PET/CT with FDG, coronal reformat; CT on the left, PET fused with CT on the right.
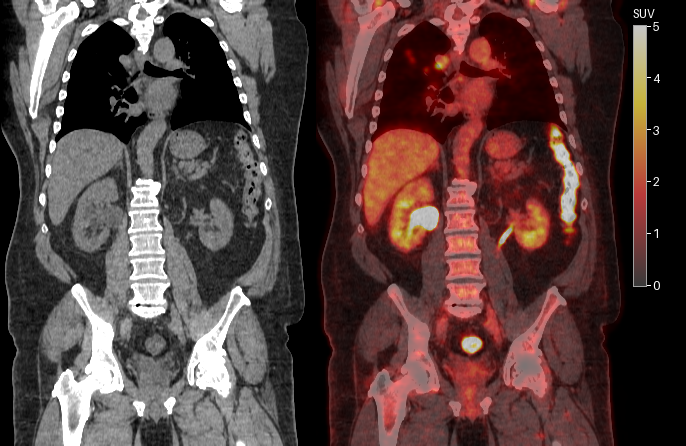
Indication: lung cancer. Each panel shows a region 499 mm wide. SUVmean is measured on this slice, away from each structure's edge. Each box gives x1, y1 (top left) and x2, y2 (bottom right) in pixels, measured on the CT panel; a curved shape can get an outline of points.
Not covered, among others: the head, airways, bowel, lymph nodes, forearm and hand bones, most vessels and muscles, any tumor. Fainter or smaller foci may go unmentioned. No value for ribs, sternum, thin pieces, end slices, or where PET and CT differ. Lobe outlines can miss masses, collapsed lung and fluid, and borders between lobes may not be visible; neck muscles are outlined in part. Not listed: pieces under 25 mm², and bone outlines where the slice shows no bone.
The plane lies in the middle of the trunk.
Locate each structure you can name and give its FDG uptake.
Anatomy and uptake:
Left adrenal: x1=171 y1=164 x2=184 y2=181
Right adrenal: x1=115 y1=157 x2=121 y2=169
Left kidney: x1=197 y1=199 x2=232 y2=249; mean SUV 2.8
Right kidney: x1=72 y1=177 x2=117 y2=251; mean SUV 2.7
Liver: x1=48 y1=129 x2=121 y2=225; mean SUV 2.3
Lower lobe of the left lung: x1=171 y1=98 x2=248 y2=128; mean SUV 0.5
Lower lobe of the right lung: x1=55 y1=77 x2=144 y2=142 and x1=124 y1=87 x2=135 y2=102 and x1=121 y1=103 x2=128 y2=106; mean SUV 0.7
Upper lobe of the left lung: x1=163 y1=14 x2=237 y2=102; mean SUV 0.6
Upper lobe of the right lung: x1=68 y1=23 x2=133 y2=95; mean SUV 0.6
Pancreas: x1=185 y1=163 x2=196 y2=170 and x1=200 y1=164 x2=209 y2=170
Stomach with its contents: x1=169 y1=129 x2=205 y2=158; mean SUV 1.6
Left atrium: x1=149 y1=87 x2=167 y2=106
Aorta: x1=136 y1=119 x2=166 y2=174 and x1=154 y1=38 x2=173 y2=62; mean SUV 1.8
Left iliac vein: x1=170 y1=304 x2=184 y2=342; mean SUV 1.8
Portal or splenic vein: x1=190 y1=168 x2=205 y2=177 and x1=202 y1=161 x2=207 y2=167
Pulmonary artery: x1=165 y1=59 x2=180 y2=71; mean SUV 1.9
Right paraspinal muscles: x1=118 y1=0 x2=131 y2=4
Left gluteus medius: x1=238 y1=306 x2=263 y2=365; mean SUV 0.5
Right gluteus medius: x1=42 y1=294 x2=79 y2=379; mean SUV 0.5
Left gluteus minimus: x1=225 y1=320 x2=243 y2=370; mean SUV 0.6
Right gluteus minimus: x1=69 y1=324 x2=91 y2=370; mean SUV 0.6
Left iliopsoas muscle: outline 165,219 189,261 199,307 204,310 224,294 228,296 227,305 220,319 199,338 194,338 191,335 171,295 170,278 166,268 166,250 163,244 165,230 163,222 and x1=222 y1=401 x2=231 y2=414; mean SUV 0.5
Right iliopsoas muscle: x1=87 y1=219 x2=129 y2=319; mean SUV 0.5
Left iliac bone and acetabulum: outline 235,287 239,287 249,303 248,305 245,303 241,305 235,311 228,324 220,346 224,352 221,355 223,361 206,361 203,365 196,366 193,369 193,382 190,384 187,379 187,373 194,346 221,319 229,302 230,294; mean SUV 1.1
Left pubis: x1=164 y1=397 x2=174 y2=414; mean SUV 1.1
Right iliac bone and acetabulum: outline 73,285 81,287 90,309 97,317 108,324 112,331 110,351 120,374 122,385 120,391 118,389 107,391 112,378 106,372 97,370 92,373 87,368 92,354 92,327 90,320 71,293; mean SUV 0.9
Right ischiopubic ramus: x1=133 y1=402 x2=143 y2=415
Sacrum: x1=132 y1=306 x2=163 y2=316; mean SUV 1.3
Right clavicle: x1=79 y1=0 x2=92 y2=6
Left femur: x1=197 y1=360 x2=229 y2=398 and x1=236 y1=441 x2=243 y2=445; mean SUV 0.7
Right femur: x1=52 y1=367 x2=111 y2=445; mean SUV 1.0
Left humerus: x1=224 y1=0 x2=242 y2=2
Right humerus: x1=35 y1=0 x2=57 y2=16; mean SUV 0.6
Left scapula: x1=219 y1=0 x2=241 y2=13; mean SUV 1.2
Right scapula: outline 72,0 77,3 78,13 73,20 62,26 54,38 40,82 36,114 32,118 29,111 30,84 43,32 42,17 50,16 57,7 67,5; mean SUV 1.0
Vertebrae (parts of 10 levels): x1=135 y1=0 x2=145 y2=1 and x1=141 y1=0 x2=166 y2=13 and x1=129 y1=5 x2=138 y2=15 and x1=128 y1=12 x2=154 y2=34 and x1=136 y1=35 x2=150 y2=50 and x1=136 y1=178 x2=157 y2=184 and x1=130 y1=185 x2=158 y2=205 and x1=128 y1=210 x2=160 y2=232 and x1=129 y1=234 x2=163 y2=254 and x1=130 y1=259 x2=165 y2=279 and x1=129 y1=283 x2=168 y2=303; mean SUV 1.7
Right ribs: x1=115 y1=19 x2=126 y2=25 and x1=82 y1=24 x2=96 y2=36 and x1=68 y1=51 x2=75 y2=60 and x1=62 y1=72 x2=68 y2=81 and x1=59 y1=91 x2=65 y2=100 and x1=56 y1=107 x2=62 y2=116 and x1=54 y1=122 x2=59 y2=132 and x1=49 y1=142 x2=54 y2=153 and x1=46 y1=166 x2=50 y2=176 and x1=39 y1=194 x2=43 y2=205 and x1=41 y1=224 x2=46 y2=232
Left ribs: x1=155 y1=16 x2=162 y2=22 and x1=202 y1=19 x2=212 y2=25 and x1=219 y1=42 x2=227 y2=51 and x1=227 y1=61 x2=234 y2=69 and x1=233 y1=79 x2=240 y2=86 and x1=239 y1=94 x2=246 y2=102 and x1=244 y1=112 x2=249 y2=123 and x1=253 y1=135 x2=258 y2=148 and x1=260 y1=163 x2=265 y2=174 and x1=265 y1=198 x2=270 y2=209
On PET there is increased uptake at x1=211 y1=234 x2=215 y2=237, in or next to the left kidney (SUV up to 4.1 here). Increased uptake in or close to the right kidney lies at x1=79 y1=233 x2=83 y2=235, x1=85 y1=201 x2=92 y2=205 and x1=91 y1=206 x2=121 y2=235; highest among them: peak above the display maximum of SUV 5.
There is a focus of increased uptake in the lower chest or upper abdomen, left of the midline (peak above the display maximum of SUV 5), at x1=236 y1=126 x2=243 y2=135. A focus of increased uptake lies in the chest, right of the midline, next to the upper lobe of the right lung, at x1=119 y1=63 x2=125 y2=69; peak above the display maximum of SUV 5.
There is increased uptake outside the named organs at x1=146 y1=338 x2=164 y2=352 (peak above the display maximum of SUV 5). Uptake is also increased at x1=236 y1=143 x2=262 y2=221 and x1=183 y1=227 x2=195 y2=244 (highest among them: peak above the display maximum of SUV 5).